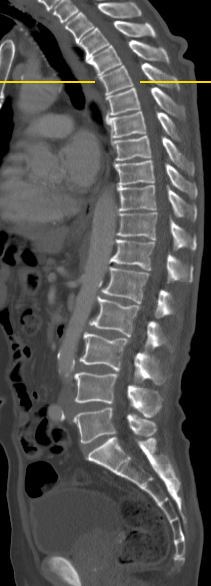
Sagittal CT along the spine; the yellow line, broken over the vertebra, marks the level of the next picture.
The line crosses the T5 vertebral body.
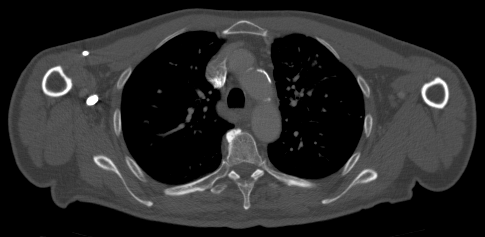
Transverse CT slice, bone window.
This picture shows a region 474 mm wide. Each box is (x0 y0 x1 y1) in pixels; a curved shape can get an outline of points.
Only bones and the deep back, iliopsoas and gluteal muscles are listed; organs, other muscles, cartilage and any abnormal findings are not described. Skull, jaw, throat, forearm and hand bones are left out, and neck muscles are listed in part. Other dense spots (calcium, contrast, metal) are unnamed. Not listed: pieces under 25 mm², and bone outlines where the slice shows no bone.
The T5 vertebra is at (225 128 261 166) and (238 182 252 209). Part of T6: (210 184 226 194) and (228 170 238 178) and (252 169 263 177) and (268 182 277 188). The left 2nd rib is at (316 38 338 57). Left 3rd rib: (358 75 369 95). The left 4th rib is at (364 115 372 135). The left 5th rib is at (342 152 360 174). Left 6th rib: outline 262,160 271,170 315,184 309,188 288,184 265,170 261,165. Right 2nd rib: (158 28 184 46). Right 3rd rib at (118 67 130 87). Right 4th rib: (113 108 120 134). Right 5th rib: (125 156 144 180). Right 6th rib at outline 224,160 229,168 211,186 186,194 165,194 165,189 189,184 215,172. The sternum is at (223 20 266 36). Left humerus: (421 77 449 108). Right humerus at (41 65 72 97). Left scapula at outline 366,167 372,167 377,171 374,179 352,186 328,203 322,201 340,194. The right scapula is at outline 97,153 103,153 112,160 129,189 136,196 152,203 147,205 137,200 114,172 98,166 94,161 94,155. Left deep back muscles: (253 185 286 204). Right deep back muscles at (205 187 241 204).